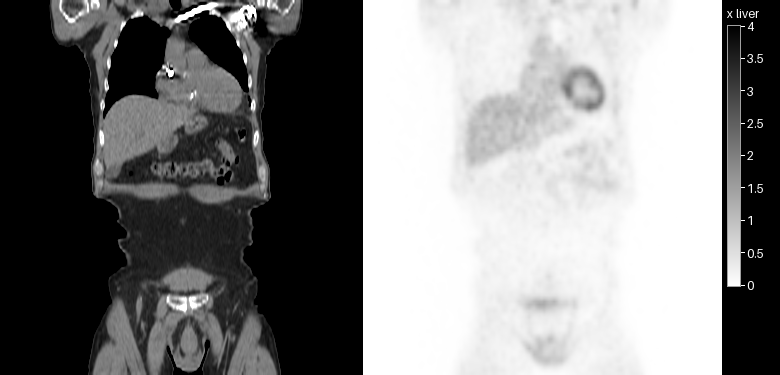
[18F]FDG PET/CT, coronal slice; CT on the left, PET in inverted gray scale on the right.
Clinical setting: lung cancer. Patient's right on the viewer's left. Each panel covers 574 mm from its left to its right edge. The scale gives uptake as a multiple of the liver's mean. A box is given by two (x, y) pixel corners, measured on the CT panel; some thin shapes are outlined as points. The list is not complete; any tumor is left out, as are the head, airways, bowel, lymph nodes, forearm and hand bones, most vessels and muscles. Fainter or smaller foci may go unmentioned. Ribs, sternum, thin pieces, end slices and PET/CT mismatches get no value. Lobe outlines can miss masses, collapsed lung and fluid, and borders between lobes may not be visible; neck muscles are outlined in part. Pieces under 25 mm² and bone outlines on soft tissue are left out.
The plane lies in the front part of the trunk.
Anatomy and uptake:
Gallbladder: (106, 166)-(120, 177)
Liver: (104, 94)-(196, 168); mean uptake on this slice 1.0 times the whole liver's mean
Middle lobe of the right lung: (105, 66)-(158, 111); about 0.2 x liver
Upper lobe of the left lung: (189, 16)-(247, 90); about 0.3 x liver
Upper lobe of the right lung: (111, 19)-(168, 68); about 0.2 x liver
Stomach with its contents: (185, 116)-(207, 133) and (157, 134)-(177, 155); about 0.7 x liver
Left lobe of the thyroid: (182, 0)-(188, 5)
Right lobe of the thyroid: (161, 0)-(168, 8)
Heart muscle: (193, 69)-(241, 111); about 1.4 x liver
Right atrium: (155, 66)-(176, 96); about 0.8 x liver
Left ventricle: (205, 72)-(235, 108); about 1.1 x liver
Right ventricle: (170, 62)-(205, 105); about 0.9 x liver
Aorta: (166, 37)-(185, 74); about 0.8 x liver
Right femoral artery: (137, 300)-(140, 311)
Pulmonary artery: (187, 50)-(205, 61); about 0.8 x liver
Left pubic bone near the pubic tubercle: (189, 294)-(208, 308); about 0.8 x liver
Right pubis: (167, 297)-(185, 311); about 1.1 x liver
Left humerus: (268, 0)-(293, 15); about 0.2 x liver
Right humerus: (60, 0)-(88, 24); about 0.3 x liver
Left scapula: (257, 0)-(263, 5)
Right scapula: (91, 0)-(98, 8)
Right ribs: (132, 12)-(141, 18) and (121, 22)-(125, 30) and (115, 41)-(117, 46) and (108, 59)-(109, 68) and (105, 81)-(108, 90) and (101, 100)-(103, 108) and (100, 131)-(102, 146)
Left ribs: (209, 9)-(220, 18) and (226, 22)-(230, 30) and (236, 41)-(238, 46) and (243, 53)-(246, 65) and (248, 78)-(250, 86) and (251, 100)-(254, 108) and (254, 131)-(257, 146)